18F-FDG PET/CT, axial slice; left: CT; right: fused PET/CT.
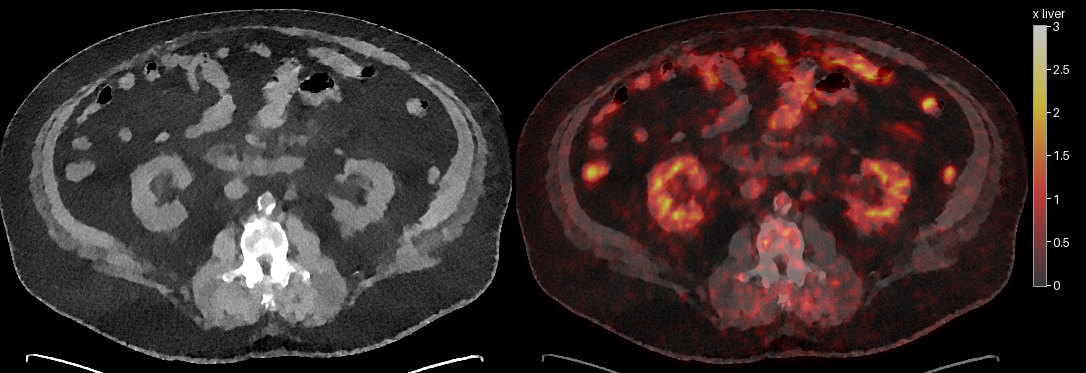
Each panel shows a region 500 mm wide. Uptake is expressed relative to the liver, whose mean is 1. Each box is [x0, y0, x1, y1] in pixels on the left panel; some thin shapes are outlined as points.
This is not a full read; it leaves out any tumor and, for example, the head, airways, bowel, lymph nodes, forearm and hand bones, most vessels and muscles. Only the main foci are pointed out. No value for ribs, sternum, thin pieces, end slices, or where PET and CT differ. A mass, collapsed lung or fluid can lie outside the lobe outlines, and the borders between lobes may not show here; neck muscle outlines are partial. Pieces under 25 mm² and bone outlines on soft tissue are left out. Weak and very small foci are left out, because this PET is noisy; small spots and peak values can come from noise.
Abdomen.
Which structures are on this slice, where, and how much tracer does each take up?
Structures:
- Left kidney: [335, 158, 393, 228]; mean uptake 1.2 times the liver's
- Right kidney: [132, 155, 191, 231]; mean uptake 1.3 times the liver's
- Aorta: [258, 192, 275, 211]; mean uptake 0.8 times the liver's
- Inferior vena cava: [224, 179, 246, 198]; mean uptake 0.8 times the liver's
- Left deep back muscles: [278, 271, 342, 323]; mean uptake 0.5 times the liver's
- Right deep back muscles: [195, 282, 260, 324]; mean uptake 0.4 times the liver's
- Left psoas: [286, 217, 317, 261]; mean uptake 0.2 times the liver's
- Right psoas: [215, 230, 236, 264]; mean uptake 0.2 times the liver's
- Vertebrae (parts of two levels): [222, 219, 309, 286] and [272, 270, 280, 280] and [255, 272, 260, 281]; mean uptake 0.7 times the liver's
There is also increased uptake at [72, 169, 79, 175] and [409, 100, 415, 106] (brightest of these: peak uptake 2.4 times the liver's mean), outside the named organs.